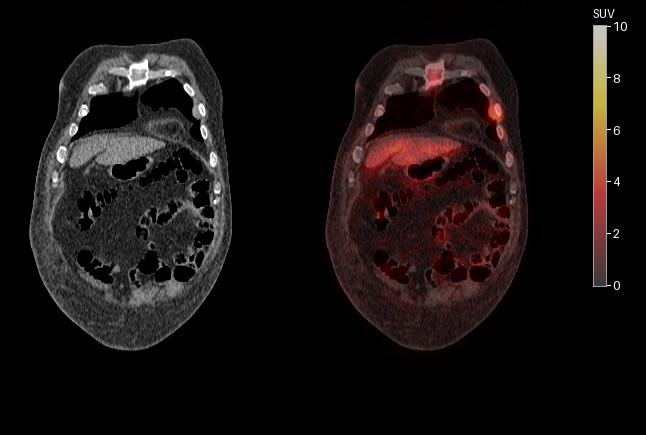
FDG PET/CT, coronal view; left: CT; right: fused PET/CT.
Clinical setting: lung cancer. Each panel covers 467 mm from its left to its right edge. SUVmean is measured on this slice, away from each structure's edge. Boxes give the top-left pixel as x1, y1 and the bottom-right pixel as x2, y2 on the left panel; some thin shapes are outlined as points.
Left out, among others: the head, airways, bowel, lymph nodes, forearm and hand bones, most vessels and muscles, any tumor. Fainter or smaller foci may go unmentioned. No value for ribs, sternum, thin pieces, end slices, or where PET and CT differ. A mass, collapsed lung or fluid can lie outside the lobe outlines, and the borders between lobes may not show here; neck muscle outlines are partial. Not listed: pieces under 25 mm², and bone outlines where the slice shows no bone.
The plane lies in the front part of the trunk.
On this slice:
Liver: x1=69 y1=135 x2=164 y2=166; SUVmean 3.0
Right middle lobe: x1=72 y1=97 x2=136 y2=140; SUVmean 0.3
Left upper lobe: x1=141 y1=81 x2=190 y2=119 and x1=190 y1=126 x2=199 y2=140; SUVmean 0.4
Stomach: x1=107 y1=156 x2=152 y2=181; SUVmean 0.7
Sternum: x1=127 y1=60 x2=148 y2=87
Right ribs: x1=78 y1=105 x2=86 y2=115 and x1=69 y1=124 x2=76 y2=136
Left ribs: x1=183 y1=84 x2=193 y2=95 and x1=193 y1=105 x2=204 y2=115 and x1=200 y1=126 x2=206 y2=138 and x1=210 y1=152 x2=215 y2=166
There is a focus of increased uptake in the lower chest or upper abdomen, left of the midline, next to a left rib (peak SUV 5.1 in this picture), at x1=196 y1=112 x2=202 y2=119.